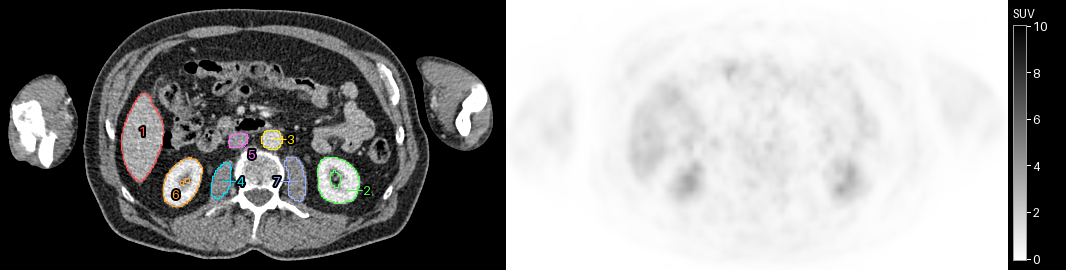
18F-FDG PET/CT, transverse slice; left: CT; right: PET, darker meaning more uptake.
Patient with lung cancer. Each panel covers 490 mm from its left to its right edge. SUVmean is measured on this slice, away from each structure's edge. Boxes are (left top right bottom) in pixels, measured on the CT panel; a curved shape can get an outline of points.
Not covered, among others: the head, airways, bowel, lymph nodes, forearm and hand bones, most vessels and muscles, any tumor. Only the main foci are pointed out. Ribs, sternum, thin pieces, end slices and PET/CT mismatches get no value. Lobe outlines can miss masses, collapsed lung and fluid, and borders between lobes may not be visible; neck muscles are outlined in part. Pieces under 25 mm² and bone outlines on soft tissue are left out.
The slice passes through the abdomen.
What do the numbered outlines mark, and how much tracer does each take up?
1: liver, SUVmean 1.6
2: left kidney, SUVmean 1.9
3: aorta, SUVmean 1.1
4: right psoas, SUVmean 0.5
5: inferior vena cava, SUVmean 1.1
6: right kidney, SUVmean 2.1
7: left psoas, SUVmean 0.6
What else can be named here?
Pancreas: (218 116 231 123)
Left deep back muscles: (260 214 336 249); SUVmean 0.5
Right deep back muscles: (177 211 250 249); SUVmean 0.5
Left humerus: (456 85 486 135); SUVmean 0.6
Right humerus: (13 101 55 165); SUVmean 0.6
Vertebra: outline 251,151 265,151 279,159 283,178 277,188 277,198 307,216 300,216 277,204 268,207 260,213 252,236 254,211 241,207 239,201 229,203 240,193 234,175 235,164 241,154; SUVmean 1.1
Right ribs: (106 120 113 138) and (123 187 133 200)
Left ribs: (392 91 397 103) and (397 127 404 141) and (385 187 391 198)